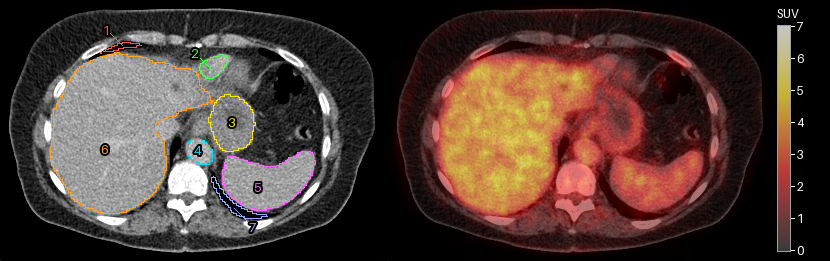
[18F]FDG PET/CT, axial slice; left: CT; right: fused PET/CT.
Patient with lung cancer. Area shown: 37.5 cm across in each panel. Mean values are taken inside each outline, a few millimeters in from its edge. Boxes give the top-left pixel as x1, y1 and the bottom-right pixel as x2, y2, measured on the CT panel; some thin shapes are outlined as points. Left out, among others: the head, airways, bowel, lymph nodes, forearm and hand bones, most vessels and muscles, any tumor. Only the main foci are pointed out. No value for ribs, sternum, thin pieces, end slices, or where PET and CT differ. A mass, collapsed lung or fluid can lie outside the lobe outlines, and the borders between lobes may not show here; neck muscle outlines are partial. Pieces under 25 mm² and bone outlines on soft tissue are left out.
Level of the lung bases and upper abdomen.
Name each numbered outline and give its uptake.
1: middle lobe of the right lung
2: right ventricle
3: stomach with its contents, mean SUV 1.8
4: aorta, mean SUV 3.1
5: spleen, mean SUV 2.7
6: liver, mean SUV 4.0
7: lower lobe of the left lung
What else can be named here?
Lower lobe of the right lung: x1=171 y1=140 x2=179 y2=158
Upper lobe of the left lung: x1=262 y1=49 x2=280 y2=59
Heart muscle: x1=225 y1=60 x2=247 y2=84
IVC: x1=156 y1=117 x2=179 y2=139; mean SUV 3.2
Left paraspinal muscles: x1=190 y1=213 x2=238 y2=235; mean SUV 1.1
Right paraspinal muscles: x1=131 y1=211 x2=179 y2=232; mean SUV 1.1
Vertebra: x1=168 y1=163 x2=206 y2=195 and x1=167 y1=202 x2=206 y2=219; mean SUV 2.4
Right ribs: x1=82 y1=45 x2=104 y2=58 and x1=54 y1=80 x2=64 y2=96 and x1=45 y1=122 x2=50 y2=141 and x1=51 y1=172 x2=64 y2=193 and x1=99 y1=217 x2=126 y2=224
Left ribs: x1=279 y1=49 x2=303 y2=67 and x1=319 y1=94 x2=329 y2=115 and x1=324 y1=137 x2=329 y2=156 and x1=301 y1=183 x2=318 y2=202 and x1=244 y1=220 x2=270 y2=228